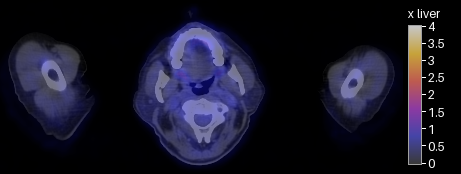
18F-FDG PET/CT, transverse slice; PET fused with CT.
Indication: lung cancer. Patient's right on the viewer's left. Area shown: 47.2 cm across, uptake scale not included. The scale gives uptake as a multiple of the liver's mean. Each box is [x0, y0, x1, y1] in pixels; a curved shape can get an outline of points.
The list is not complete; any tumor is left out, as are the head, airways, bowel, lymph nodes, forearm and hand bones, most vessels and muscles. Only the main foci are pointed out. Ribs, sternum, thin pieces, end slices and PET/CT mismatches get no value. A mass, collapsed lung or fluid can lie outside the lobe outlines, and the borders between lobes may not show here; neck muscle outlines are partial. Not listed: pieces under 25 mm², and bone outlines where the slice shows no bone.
Level of the upper cervical spine.
On this slice:
Left humerus: [341, 69, 362, 96]; about 0.4 x liver
Right humerus: [42, 60, 65, 90]; about 0.3 x liver
Cervical vertebra: [183, 99, 227, 142]; about 0.5 x liver